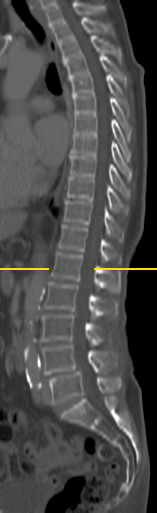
The yellow line on this side view shows where the following axial slice lies.
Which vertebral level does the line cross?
Level: L1.
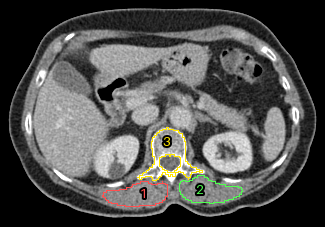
CT, axial slice, soft-tissue window.
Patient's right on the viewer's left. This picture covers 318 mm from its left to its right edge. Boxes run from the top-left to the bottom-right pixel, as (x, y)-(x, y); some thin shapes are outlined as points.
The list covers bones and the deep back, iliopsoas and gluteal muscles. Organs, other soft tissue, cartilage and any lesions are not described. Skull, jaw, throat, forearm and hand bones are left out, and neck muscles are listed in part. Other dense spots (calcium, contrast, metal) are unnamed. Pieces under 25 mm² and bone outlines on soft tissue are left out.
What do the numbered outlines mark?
1: right paraspinal muscles
2: left paraspinal muscles
3: L1
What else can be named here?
Left rib 8: (263, 47)-(275, 60)
Left rib 9: (282, 78)-(288, 89)
Left rib 10: (293, 109)-(298, 123)
Left rib 11: (273, 157)-(284, 168)
Left rib 12: (223, 178)-(239, 182)
Right rib 9: (35, 72)-(44, 85)
Right rib 10: (26, 115)-(30, 134)
Right rib 11: (54, 170)-(70, 180)
Right rib 12: (104, 181)-(122, 187)